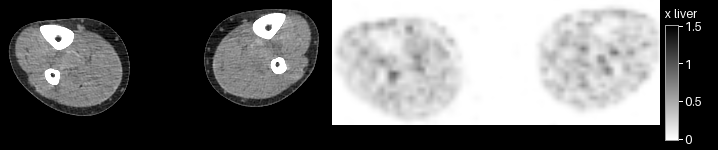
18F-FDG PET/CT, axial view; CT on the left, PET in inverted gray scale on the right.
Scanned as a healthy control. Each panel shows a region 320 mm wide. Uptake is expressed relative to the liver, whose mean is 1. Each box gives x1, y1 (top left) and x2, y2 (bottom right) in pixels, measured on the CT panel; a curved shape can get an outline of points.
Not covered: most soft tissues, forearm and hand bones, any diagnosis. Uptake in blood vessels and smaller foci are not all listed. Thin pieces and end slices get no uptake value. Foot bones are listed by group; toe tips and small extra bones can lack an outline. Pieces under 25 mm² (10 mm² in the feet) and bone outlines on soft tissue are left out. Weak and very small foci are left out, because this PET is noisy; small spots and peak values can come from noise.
The slice passes through the lower legs.
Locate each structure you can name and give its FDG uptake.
Outlined structures:
Left fibula: x1=270 y1=57 x2=286 y2=73; mean uptake 0.3 times the liver's
Right fibula: x1=45 y1=68 x2=59 y2=84
Left tibia: x1=253 y1=13 x2=285 y2=39; mean uptake 0.1 times the liver's
Right tibia: x1=40 y1=24 x2=73 y2=50; mean uptake 0.1 times the liver's